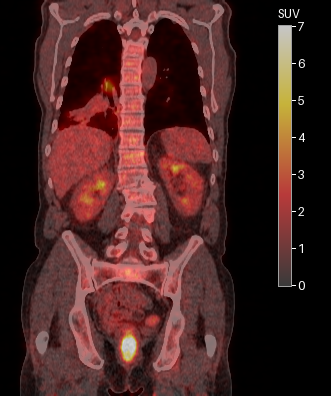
FDG PET/CT, coronal reformat; PET fused with CT.
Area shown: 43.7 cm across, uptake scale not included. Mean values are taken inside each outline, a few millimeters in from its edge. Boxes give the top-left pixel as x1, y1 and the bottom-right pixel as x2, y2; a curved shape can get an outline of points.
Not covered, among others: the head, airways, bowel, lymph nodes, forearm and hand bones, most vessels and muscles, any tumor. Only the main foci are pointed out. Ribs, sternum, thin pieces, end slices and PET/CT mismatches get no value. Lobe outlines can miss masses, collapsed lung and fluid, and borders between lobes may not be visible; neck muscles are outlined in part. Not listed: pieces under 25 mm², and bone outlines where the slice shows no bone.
The plane lies in the back part of the trunk.
Left kidney, x1=157 y1=158 x2=203 y2=215, SUVmean 2.4. Right kidney x1=70 y1=167 x2=113 y2=219: SUVmean 2.4. Liver, x1=49 y1=126 x2=110 y2=198, SUVmean 1.9. Left lower lobe x1=145 y1=30 x2=207 y2=140: SUVmean 0.5. Right lower lobe x1=63 y1=64 x2=119 y2=110 and x1=89 y1=114 x2=116 y2=136 and x1=58 y1=111 x2=74 y2=128: SUVmean 0.6. Right middle lobe at x1=61 y1=101 x2=64 y2=112. Left upper lobe x1=154 y1=19 x2=194 y2=59: SUVmean 0.5. Right upper lobe, x1=70 y1=21 x2=120 y2=74, SUVmean 0.6. Spleen x1=161 y1=128 x2=210 y2=162: SUVmean 1.8. Aorta x1=142 y1=56 x2=156 y2=91: SUVmean 1.4. The left deep back muscles are at x1=138 y1=0 x2=156 y2=18, SUVmean 1.0. Right deep back muscles x1=112 y1=0 x2=132 y2=20: SUVmean 1.1. Left gluteus maximus, x1=195 y1=381 x2=205 y2=395 and x1=220 y1=312 x2=221 y2=322, SUVmean 0.4. Right gluteus maximus x1=41 y1=372 x2=52 y2=393 and x1=31 y1=302 x2=34 y2=312: SUVmean 0.6. The left gluteus medius is at x1=184 y1=246 x2=221 y2=329, SUVmean 0.6. Right gluteus medius, x1=33 y1=238 x2=72 y2=326, SUVmean 0.6. Left psoas x1=155 y1=184 x2=169 y2=239: SUVmean 0.8. Left iliacus at x1=170 y1=248 x2=180 y2=258. Right psoas x1=98 y1=190 x2=118 y2=230: SUVmean 0.7. The right iliacus is at x1=79 y1=240 x2=90 y2=252. Left ilium and ischium, outline 192,235 200,236 202,243 199,244 188,259 180,274 179,311 183,317 184,324 177,343 179,345 179,354 169,369 156,371 152,364 161,352 167,321 173,307 172,298 163,294 170,261 177,260 186,249, SUVmean 1.4. Right hip bone outline 64,231 70,231 78,249 89,259 90,279 93,290 87,292 83,297 83,307 85,308 92,344 97,356 102,360 99,369 90,367 79,359 76,340 68,324 68,315 75,303 78,267 65,245 62,237: SUVmean 1.4. Sacrum x1=92 y1=259 x2=167 y2=294: SUVmean 1.8. Left femur at x1=205 y1=334 x2=215 y2=357. The right femur is at x1=35 y1=332 x2=47 y2=354. Left scapula, outline 214,4 219,4 223,9 210,26 213,49 212,93 216,103 215,112 211,110 212,51 209,42 209,30 205,25 194,22 210,23 214,14, SUVmean 0.9. The right scapula is at outline 53,2 55,2 58,14 62,19 65,21 76,20 75,22 65,23 61,28 53,69 53,100 50,100 54,53 60,31 59,23 49,10 49,6, SUVmean 0.9. Vertebrae (parts of 17 levels) x1=133 y1=0 x2=135 y2=7 and x1=133 y1=9 x2=138 y2=18 and x1=114 y1=11 x2=121 y2=20 and outline 152,11 154,11 155,15 155,20 152,22 147,22 146,25 142,25 141,27 138,25 133,25 132,27 130,25 124,25 131,19 138,19 139,21 146,23 147,17 and x1=124 y1=26 x2=130 y2=35 and x1=137 y1=26 x2=146 y2=42 and x1=123 y1=41 x2=143 y2=57 and x1=121 y1=56 x2=141 y2=70 and x1=120 y1=71 x2=140 y2=83 and x1=120 y1=84 x2=143 y2=98 and x1=120 y1=99 x2=143 y2=112 and x1=120 y1=114 x2=143 y2=128 and x1=119 y1=131 x2=143 y2=147 and x1=117 y1=150 x2=144 y2=168 and x1=117 y1=169 x2=151 y2=189 and x1=122 y1=186 x2=156 y2=205 and x1=121 y1=208 x2=154 y2=220 and x1=114 y1=227 x2=127 y2=237 and x1=142 y1=229 x2=151 y2=241 and x1=107 y1=242 x2=125 y2=256 and x1=140 y1=242 x2=156 y2=260 and x1=123 y1=257 x2=136 y2=262: SUVmean 2.2. The right ribs are at x1=84 y1=13 x2=110 y2=25 and x1=117 y1=24 x2=123 y2=33 and x1=71 y1=38 x2=77 y2=46 and x1=122 y1=39 x2=125 y2=46 and x1=65 y1=58 x2=70 y2=67 and x1=61 y1=77 x2=66 y2=87 and x1=56 y1=98 x2=62 y2=110 and x1=51 y1=120 x2=56 y2=132 and x1=45 y1=145 x2=48 y2=155 and x1=48 y1=178 x2=50 y2=187. The left ribs are at outline 159,11 169,11 173,15 177,15 184,21 188,29 170,18 158,16 and x1=148 y1=24 x2=153 y2=33 and x1=145 y1=39 x2=147 y2=48 and x1=192 y1=43 x2=197 y2=53 and x1=197 y1=68 x2=202 y2=78 and x1=200 y1=86 x2=205 y2=97 and x1=203 y1=107 x2=208 y2=119 and x1=208 y1=128 x2=212 y2=138 and x1=213 y1=150 x2=217 y2=160 and x1=210 y1=175 x2=214 y2=183.
On PET there is increased uptake at x1=173 y1=165 x2=178 y2=170, in or next to the left kidney (peak SUV 4.7 in this picture). On PET there is increased uptake at x1=97 y1=182 x2=103 y2=187, in or next to the right kidney (peak SUV 5.0 in this picture).
Focal uptake in the right lung field, in or next to the right lower lobe, at x1=103 y1=79 x2=114 y2=93: peak SUV 4.1 in this picture. Focal uptake in the chest, right of the midline, next to the spine and the right lower lobe, at x1=115 y1=109 x2=119 y2=113: peak SUV 2.9 in this picture.
There is increased uptake outside the named organs at x1=121 y1=334 x2=135 y2=359 (peak above SUV 7, the top of the scale).